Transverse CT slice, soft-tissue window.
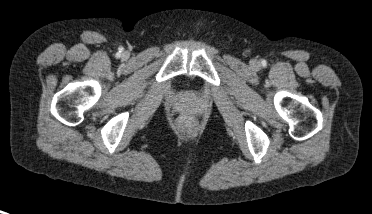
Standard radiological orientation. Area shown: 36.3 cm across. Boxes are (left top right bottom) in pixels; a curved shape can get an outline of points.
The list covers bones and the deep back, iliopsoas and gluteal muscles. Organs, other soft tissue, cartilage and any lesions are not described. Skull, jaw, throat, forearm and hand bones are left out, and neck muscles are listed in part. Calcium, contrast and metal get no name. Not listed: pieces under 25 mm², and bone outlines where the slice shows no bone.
The slice passes through the pelvis.
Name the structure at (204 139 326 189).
Left gluteus maximus.
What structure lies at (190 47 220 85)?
Left pubic bone.
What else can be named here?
Left ischium: (245 119 269 162)
Right ischium: (101 112 128 151)
Left femur: (273 90 322 139)
Left iliopsoas: (270 63 297 88)
Right gluteus maximus: (41 121 158 180)
Right iliopsoas: (85 52 111 75)
Right femur: (50 80 101 125)
Right pubic bone: (156 46 186 80)